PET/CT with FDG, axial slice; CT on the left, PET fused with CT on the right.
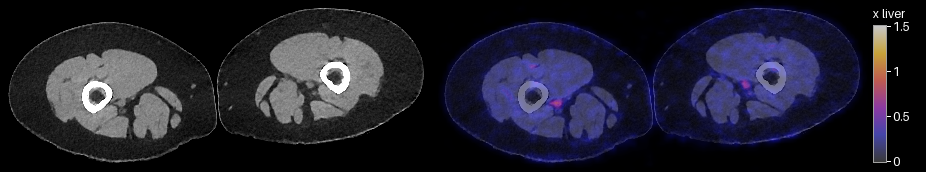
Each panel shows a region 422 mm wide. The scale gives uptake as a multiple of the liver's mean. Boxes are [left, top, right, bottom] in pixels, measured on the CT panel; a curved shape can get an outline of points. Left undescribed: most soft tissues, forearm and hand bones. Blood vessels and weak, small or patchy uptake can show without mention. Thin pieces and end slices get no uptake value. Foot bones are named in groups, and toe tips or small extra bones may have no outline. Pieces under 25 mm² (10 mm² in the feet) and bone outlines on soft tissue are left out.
The slice passes through the thighs.
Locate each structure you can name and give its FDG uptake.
[{"structure": "left femur", "location": "[320, 61, 350, 93]", "uptake": "mean uptake 0.1 times the liver's"}, {"structure": "right femur", "location": "[81, 81, 112, 112]", "uptake": "mean uptake 0.1 times the liver's"}]